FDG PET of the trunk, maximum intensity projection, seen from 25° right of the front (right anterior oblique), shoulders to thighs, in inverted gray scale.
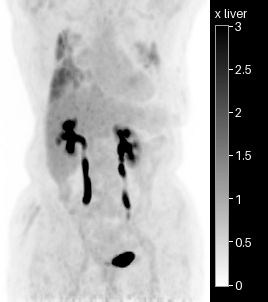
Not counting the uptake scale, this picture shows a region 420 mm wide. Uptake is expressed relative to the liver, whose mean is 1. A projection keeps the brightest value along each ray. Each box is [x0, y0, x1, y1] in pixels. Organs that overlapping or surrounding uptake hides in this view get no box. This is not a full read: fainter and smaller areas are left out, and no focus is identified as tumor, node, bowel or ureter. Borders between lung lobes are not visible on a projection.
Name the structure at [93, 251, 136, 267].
Urinary bladder, peak over 3 x liver, where the scale ends.
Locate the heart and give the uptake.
At [88, 61, 156, 105]; peak uptake 1.1 times the liver's mean.
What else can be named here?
Left kidney: [107, 119, 146, 172]; peak over 3 x liver, where the scale ends
Right kidney: [48, 114, 86, 162]; peak over 3 x liver, where the scale ends
Liver: [42, 86, 145, 187]; projected value about 1.0 x the liver's mean
A focus of increased uptake lies in the chest, right of the midline, at [55, 34, 63, 60]; peak uptake 2.1 times the liver's mean. Focal uptake in the chest, right of the midline, at [50, 67, 70, 90]: peak uptake 2.1 times the liver's mean. There is a focus of increased uptake in the chest, right of the midline (peak uptake 1.7 times the liver's mean), at [62, 42, 65, 50]. There is a focus of increased uptake in the chest, right of the midline (peak uptake 1.5 times the liver's mean), at [62, 59, 72, 67]. There is a focus of increased uptake in the chest, right of the midline (peak uptake 1.5 times the liver's mean), at [70, 64, 75, 69]. There is a focus of increased uptake in the chest, right of the midline (peak uptake 1.5 times the liver's mean), at [72, 78, 78, 87].
Further areas of uptake project over the abdomen or pelvis at [81, 156, 91, 205] and [122, 191, 131, 210]; brightest of these: peak over 3 x liver, where the scale ends.